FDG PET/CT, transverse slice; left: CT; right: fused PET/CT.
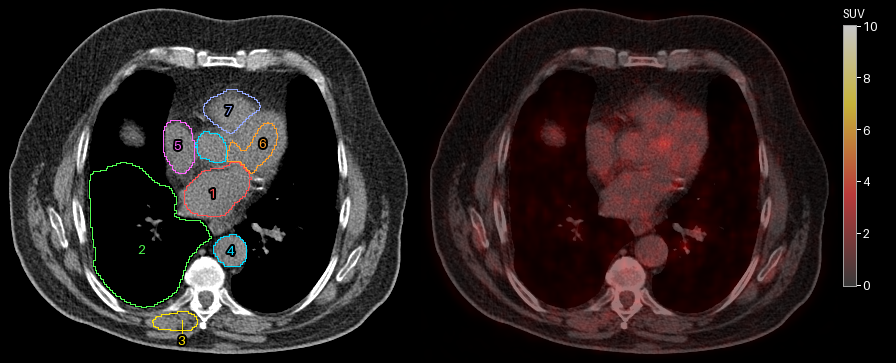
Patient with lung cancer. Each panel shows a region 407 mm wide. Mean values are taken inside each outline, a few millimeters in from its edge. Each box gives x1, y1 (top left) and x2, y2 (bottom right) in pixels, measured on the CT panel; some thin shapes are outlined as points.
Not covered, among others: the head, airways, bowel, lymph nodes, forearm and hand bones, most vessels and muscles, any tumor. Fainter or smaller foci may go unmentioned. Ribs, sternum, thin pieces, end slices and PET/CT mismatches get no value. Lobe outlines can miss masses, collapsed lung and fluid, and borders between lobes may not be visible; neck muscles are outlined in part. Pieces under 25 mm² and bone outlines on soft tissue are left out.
Thoracic level.
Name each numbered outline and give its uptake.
1: left atrium, SUVmean about 1.3
2: right lower lobe, SUVmean about 0.6
3: right deep back muscles, SUVmean about 1.2
4: aorta, SUVmean about 1.5
5: right atrium, SUVmean about 1.3
6: left ventricle, SUVmean about 1.5
7: right ventricle, SUVmean about 1.2
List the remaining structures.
Liver: x1=130 y1=133 x2=137 y2=139
Left lower lobe: x1=232 y1=205 x2=337 y2=312; SUVmean about 0.7
Right middle lobe: x1=90 y1=71 x2=171 y2=185; SUVmean about 0.6
Left upper lobe: x1=258 y1=77 x2=337 y2=213; SUVmean about 0.5
Myocardium: x1=232 y1=108 x2=291 y2=181; SUVmean about 1.6
Left deep back muscles: x1=210 y1=314 x2=257 y2=332; SUVmean about 0.7
Left scapula: x1=337 y1=248 x2=360 y2=280
Right scapula: x1=50 y1=210 x2=67 y2=246
Sternum: x1=197 y1=52 x2=246 y2=66
Vertebrae (parts of three levels): outline 201,257 214,260 222,268 223,281 216,291 220,306 210,307 215,299 212,290 198,290 206,284 203,277 213,273 209,267 187,275 193,263 and x1=190 y1=294 x2=200 y2=306 and x1=190 y1=307 x2=217 y2=319 and x1=200 y1=322 x2=205 y2=329
Right ribs: x1=76 y1=131 x2=88 y2=169 and x1=73 y1=200 x2=85 y2=242 and outline 87,273 91,274 100,286 111,294 123,312 110,307 96,293 87,278 and x1=170 y1=289 x2=190 y2=309
Left ribs: x1=338 y1=143 x2=346 y2=176 and x1=340 y1=199 x2=348 y2=229 and outline 332,259 336,259 336,261 322,289 302,309 293,312 306,301 310,291 326,272 and x1=220 y1=289 x2=249 y2=313